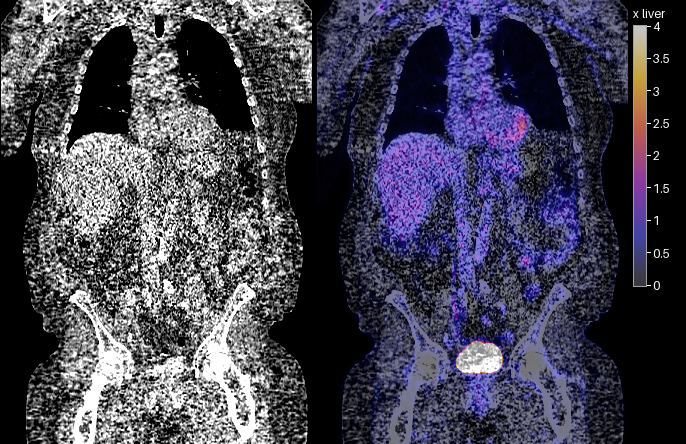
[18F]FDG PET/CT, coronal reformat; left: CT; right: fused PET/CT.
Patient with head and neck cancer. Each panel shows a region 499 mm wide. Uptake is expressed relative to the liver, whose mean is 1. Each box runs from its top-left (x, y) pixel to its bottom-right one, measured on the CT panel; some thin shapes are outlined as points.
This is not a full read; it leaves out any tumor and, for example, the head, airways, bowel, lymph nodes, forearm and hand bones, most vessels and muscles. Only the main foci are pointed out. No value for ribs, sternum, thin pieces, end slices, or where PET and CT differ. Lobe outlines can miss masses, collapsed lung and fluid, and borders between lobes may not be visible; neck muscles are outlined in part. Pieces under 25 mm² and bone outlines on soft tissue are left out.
The plane lies in the middle of the trunk.
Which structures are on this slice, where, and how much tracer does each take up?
Outlined structures:
Urinary bladder: outline (172, 359) (178, 359) (178, 365) (180, 368) (178, 371) (173, 371) (173, 374) (167, 377) (154, 376) (151, 374) (166, 374) (168, 371) (166, 365); peak above 4 times the liver's mean, the top of the scale
Liver: (63, 135) to (137, 241); mean uptake on this slice 1.0 times the whole liver's mean
Left lower lobe: (234, 107) to (251, 131)
Right lower lobe: outline (79, 123) (106, 125) (127, 131) (126, 134) (103, 134) (102, 132) (85, 134) (77, 138) (67, 150) (71, 127); mean uptake 0.2 times the liver's
Right middle lobe: (74, 98) to (129, 129); mean uptake 0.2 times the liver's
Left upper lobe: (175, 21) to (245, 131); mean uptake 0.2 times the liver's
Right upper lobe: (79, 28) to (135, 102); mean uptake 0.1 times the liver's
Pancreas: (184, 177) to (200, 197); mean uptake 0.5 times the liver's
Stomach: (173, 152) to (220, 178); mean uptake 0.7 times the liver's
Left thyroid lobe: (165, 19) to (170, 31)
Right thyroid lobe: (144, 10) to (153, 33)
Myocardium: outline (186, 103) (199, 103) (207, 107) (216, 119) (217, 126) (214, 134) (206, 143) (199, 146) (178, 146) (172, 141) (168, 132) (169, 129) (171, 130) (175, 136) (183, 141) (195, 141) (207, 132) (209, 126) (207, 116) (194, 107) (189, 109) (181, 107); mean uptake 0.9 times the liver's
Left atrium: (167, 103) to (179, 126)
Right atrium: (130, 108) to (164, 143); mean uptake 0.9 times the liver's
Left ventricle: (170, 108) to (208, 140); mean uptake 1.1 times the liver's
Aorta: (157, 198) to (174, 264) and (147, 57) to (174, 77); mean uptake 0.9 times the liver's
Left iliac artery: (163, 278) to (173, 294) and (181, 302) to (187, 311)
Right iliac artery: (141, 287) to (150, 307) and (127, 334) to (131, 340)
Left iliac vein: (151, 275) to (171, 302) and (188, 331) to (196, 343); mean uptake 0.6 times the liver's
Right external iliac vein: (129, 338) to (136, 348)
Right common iliac vein: (143, 274) to (150, 282)
Inferior vena cava: (135, 142) to (155, 272); mean uptake 0.8 times the liver's
Pulmonary artery: (147, 75) to (174, 93); mean uptake 0.9 times the liver's
Left gluteus medius: (239, 302) to (259, 361); mean uptake 0.2 times the liver's
Right gluteus medius: (63, 318) to (81, 370); mean uptake 0.2 times the liver's
Left gluteus minimus: (229, 315) to (245, 365); mean uptake 0.2 times the liver's
Right gluteus minimus: (80, 311) to (93, 358); mean uptake 0.2 times the liver's
Left iliopsoas: (185, 274) to (232, 336); mean uptake 0.1 times the liver's
Right iliopsoas: (93, 289) to (134, 343); mean uptake 0.2 times the liver's
Left ilium and acetabulum: outline (240, 283) (246, 283) (255, 295) (242, 304) (232, 315) (224, 338) (228, 349) (226, 357) (213, 355) (208, 358) (198, 366) (199, 373) (195, 377) (193, 359) (197, 349) (229, 310) (233, 293); mean uptake 0.4 times the liver's
Left pubic bone: (171, 390) to (182, 408); mean uptake 0.4 times the liver's
Right ilium and acetabulum: outline (77, 290) (86, 292) (91, 307) (100, 323) (117, 343) (122, 344) (128, 350) (133, 363) (131, 377) (126, 376) (126, 371) (116, 361) (99, 357) (99, 341) (91, 319) (75, 302) (69, 301) (69, 297); mean uptake 0.3 times the liver's
Right pubic bone: (144, 391) to (156, 408); mean uptake 0.3 times the liver's
Left femur: (203, 353) to (254, 442); mean uptake 0.2 times the liver's
Right femur: (73, 358) to (122, 443); mean uptake 0.1 times the liver's
Left humerus: (249, 0) to (276, 12); mean uptake 0.3 times the liver's
Right humerus: (43, 0) to (70, 22); mean uptake 0.4 times the liver's
Left scapula: (246, 0) to (258, 15) and (227, 0) to (235, 3)
Right scapula: (83, 0) to (91, 3)
Right ribs: (113, 19) to (124, 25) and (94, 35) to (102, 39) and (85, 50) to (91, 56) and (80, 66) to (85, 72) and (75, 85) to (81, 93) and (71, 106) to (77, 113) and (64, 123) to (69, 132) and (61, 149) to (65, 157) and (57, 173) to (61, 181)
Left ribs: (194, 15) to (205, 21) and (217, 28) to (225, 33) and (230, 44) to (235, 50) and (234, 59) to (240, 65) and (241, 78) to (246, 85) and (247, 97) to (253, 105) and (252, 116) to (257, 125) and (257, 142) to (262, 150) and (262, 169) to (265, 178) and (263, 198) to (266, 207)
Increased uptake in or close to the urinary bladder lies at (140, 340) to (186, 373); peak above 4 times the liver's mean, the top of the scale. The bladder's area of uptake on PET is larger than its outline on the CT.